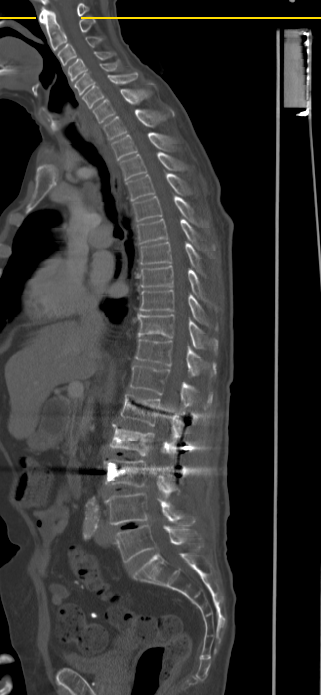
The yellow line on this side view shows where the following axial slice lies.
The slice is at C1, the atlas.
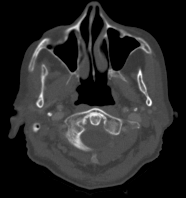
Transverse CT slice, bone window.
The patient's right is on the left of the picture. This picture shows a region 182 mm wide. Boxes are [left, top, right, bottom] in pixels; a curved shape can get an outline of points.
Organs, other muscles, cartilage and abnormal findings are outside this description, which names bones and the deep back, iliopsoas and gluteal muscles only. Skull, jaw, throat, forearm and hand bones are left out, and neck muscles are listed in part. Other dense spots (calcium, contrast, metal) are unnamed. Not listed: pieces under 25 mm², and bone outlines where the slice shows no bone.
On this slice:
C1 vertebra: [63, 108, 123, 150] and [127, 120, 139, 129]
Part of C2: [89, 114, 100, 124] and [92, 156, 96, 161]